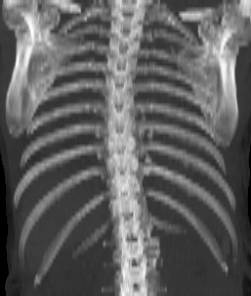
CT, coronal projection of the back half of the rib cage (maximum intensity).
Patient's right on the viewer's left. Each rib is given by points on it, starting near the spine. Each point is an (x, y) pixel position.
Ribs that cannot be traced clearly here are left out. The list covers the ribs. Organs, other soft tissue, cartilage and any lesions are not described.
Right 1st rib: (100, 7)
Left 1st rib: (159, 10) (178, 21)
Right 2nd rib: (99, 16) (75, 22)
Left 2nd rib: (157, 20) (195, 43)
Right 3rd rib: (97, 28) (76, 33)
Left 3rd rib: (155, 35) (175, 38)
Right 4th rib: (95, 45)
Left 4th rib: (152, 53) (172, 58)
Right 5th rib: (92, 64) (71, 69)
Left 5th rib: (150, 68) (170, 74)
Right 6th rib: (90, 85) (69, 88) (49, 94)
Left 6th rib: (149, 85) (169, 89) (190, 98)
Right 7th rib: (90, 106) (69, 109) (48, 118)
Left 7th rib: (148, 106) (169, 110) (190, 118)
Right 8th rib: (90, 126) (70, 131) (49, 139)
Left 8th rib: (149, 126) (170, 131) (191, 138)
Right 9th rib: (92, 148) (71, 154) (51, 163)
Left 9th rib: (150, 147) (171, 151) (193, 161)
Right 10th rib: (93, 171) (73, 180) (54, 194)
Left 10th rib: (151, 168) (173, 176) (195, 189)
Right 11th rib: (96, 200) (79, 215) (62, 237)
Left 11th rib: (154, 194) (177, 206) (202, 231)
Right 12th rib: (102, 230) (84, 245)
Left 12th rib: (159, 223) (181, 229)